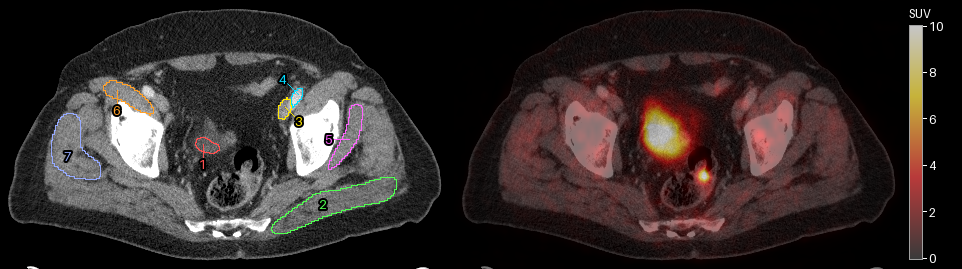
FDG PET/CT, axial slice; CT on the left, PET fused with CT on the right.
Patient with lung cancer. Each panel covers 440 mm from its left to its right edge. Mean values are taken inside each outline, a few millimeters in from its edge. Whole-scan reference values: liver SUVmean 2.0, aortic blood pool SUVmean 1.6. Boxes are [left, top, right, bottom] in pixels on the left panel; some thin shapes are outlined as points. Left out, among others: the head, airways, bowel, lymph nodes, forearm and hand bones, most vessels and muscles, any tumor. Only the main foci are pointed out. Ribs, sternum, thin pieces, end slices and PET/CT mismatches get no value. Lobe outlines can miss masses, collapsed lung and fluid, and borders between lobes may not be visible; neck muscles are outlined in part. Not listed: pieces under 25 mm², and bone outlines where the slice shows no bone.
The slice passes through the pelvis.
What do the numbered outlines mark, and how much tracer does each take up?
1: urinary bladder
2: left gluteus maximus, SUVmean about 0.6
3: left external iliac or femoral vein
4: left external iliac or femoral artery
5: left gluteus minimus, SUVmean about 0.8
6: right iliopsoas, SUVmean about 1.3
7: right gluteus medius, SUVmean about 1.1
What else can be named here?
Right external iliac or femoral artery: [141, 87, 153, 98]
Right external iliac or femoral vein: [154, 94, 168, 112]
Right gluteus maximus: outline 52,167 72,179 133,191 162,202 179,217 185,227 184,235 172,235 147,221 111,210 55,200 49,190; SUVmean about 0.7
Left gluteus medius: [320, 108, 396, 184]; SUVmean about 0.9
Right gluteus minimus: outline 91,110 96,111 100,129 128,170 112,166 89,146 86,117; SUVmean about 0.9
Left iliopsoas: [297, 77, 347, 113]; SUVmean about 1.1
Left ilium and acetabulum: [291, 100, 338, 175]; SUVmean about 1.8
Right ilium and acetabulum: [111, 102, 162, 176]; SUVmean about 1.3
Sacrum: [186, 219, 270, 236]; SUVmean about 1.4
Increased uptake in or close to the urinary bladder lies at [189, 104, 234, 160]; peak over SUV 10, where the scale ends.
There is increased uptake outside the named organs at [243, 167, 256, 183] (peak over SUV 10, where the scale ends).